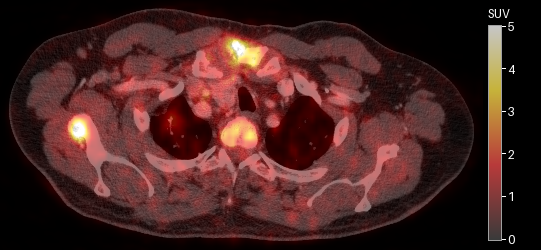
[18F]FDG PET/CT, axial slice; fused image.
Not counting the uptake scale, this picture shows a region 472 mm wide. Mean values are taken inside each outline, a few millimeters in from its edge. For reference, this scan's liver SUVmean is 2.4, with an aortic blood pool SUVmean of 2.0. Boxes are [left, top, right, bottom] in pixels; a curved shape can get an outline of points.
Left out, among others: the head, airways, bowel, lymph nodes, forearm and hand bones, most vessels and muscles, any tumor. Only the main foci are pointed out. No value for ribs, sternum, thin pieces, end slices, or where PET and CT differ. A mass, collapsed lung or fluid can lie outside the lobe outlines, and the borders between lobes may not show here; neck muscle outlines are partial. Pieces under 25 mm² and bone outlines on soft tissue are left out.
The slice passes through the thoracic inlet.
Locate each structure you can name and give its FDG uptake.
Left upper lobe [267, 97, 332, 169]: SUVmean about 0.7, well below the liver. Right upper lobe: [152, 97, 209, 157]. Right thyroid lobe [212, 75, 240, 107]: SUVmean about 1.5, below the liver. Left deep back muscles [239, 171, 272, 201]: SUVmean about 0.7. Right deep back muscles, [194, 168, 229, 198], SUVmean about 0.8. Left clavicle, [257, 55, 282, 76], SUVmean about 1.6. Right clavicle, [189, 51, 222, 77], SUVmean about 1.6. Left scapula outline 385,144 395,144 398,149 394,157 383,162 370,187 368,209 356,210 364,188 345,182 330,184 309,204 311,197 324,185 340,178 355,183 371,172 377,151: SUVmean about 1.1. The right scapula is at outline 81,112 90,116 109,150 123,156 146,175 152,188 150,194 146,180 132,166 108,160 101,164 100,175 109,193 102,195 95,191 97,173 86,157 86,144 68,128 73,116, SUVmean about 1.2 outside the focus. The sternum is at [231, 41, 267, 66]. Vertebrae (parts of two levels) [220, 118, 256, 146] and [200, 150, 230, 172] and [240, 155, 259, 166] and [252, 164, 273, 180]: SUVmean about 2.6. Right ribs at [159, 84, 183, 100] and [134, 110, 149, 130] and outline 219,145 200,166 186,169 161,169 148,158 149,154 165,161 193,159. Left ribs at [294, 76, 320, 104] and [332, 119, 347, 146] and outline 257,149 268,159 290,170 323,168 325,171 320,177 307,181 279,177 260,157.
There is a focus of increased uptake in the right scapula (peak over SUV 5, where the scale ends), at [72, 121, 85, 140]. There is a focus of increased uptake at the edge of the sternum (peak over SUV 5, where the scale ends), at [227, 40, 248, 62].